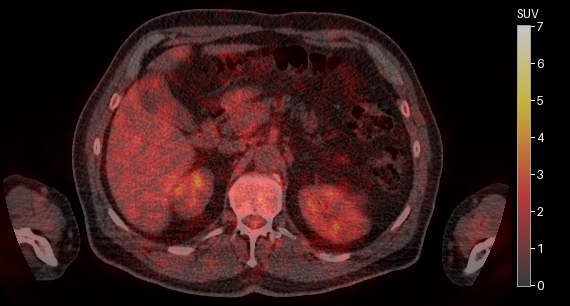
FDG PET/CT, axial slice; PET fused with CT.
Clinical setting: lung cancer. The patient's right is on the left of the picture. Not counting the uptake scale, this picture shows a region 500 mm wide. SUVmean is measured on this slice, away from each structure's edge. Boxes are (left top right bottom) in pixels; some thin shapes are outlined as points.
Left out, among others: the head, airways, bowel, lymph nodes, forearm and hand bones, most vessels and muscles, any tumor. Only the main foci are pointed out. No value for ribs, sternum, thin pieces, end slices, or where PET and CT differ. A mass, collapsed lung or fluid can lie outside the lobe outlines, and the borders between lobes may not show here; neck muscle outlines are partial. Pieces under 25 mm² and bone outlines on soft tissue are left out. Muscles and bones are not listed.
Abdomen.
Gallbladder, (135 70 190 127), SUVmean 1.5. The left kidney is at (298 184 370 241), SUVmean 2.2. Right kidney, (171 167 213 218), SUVmean 2.2. Liver, (106 85 193 232) and (149 45 190 70) and (203 44 253 55), SUVmean 1.8. The pancreas is at (223 97 276 135) and outline 283,96 290,97 294,105 303,104 304,111 313,111 317,124 311,132 306,130 300,117 292,113 290,107 278,109 and (314 137 319 143), SUVmean 1.4. The stomach is at (223 85 262 106). Aorta (254 144 279 169): SUVmean 1.2. Inferior vena cava at (218 139 243 152). The portal and splenic vein is at (252 111 268 123).